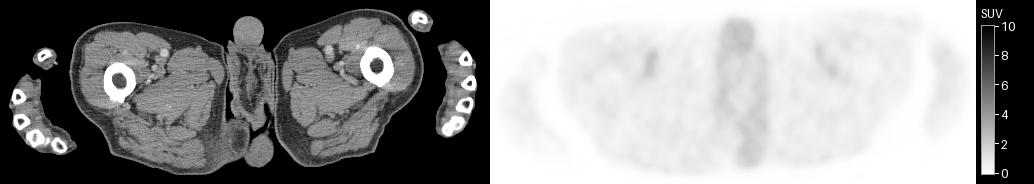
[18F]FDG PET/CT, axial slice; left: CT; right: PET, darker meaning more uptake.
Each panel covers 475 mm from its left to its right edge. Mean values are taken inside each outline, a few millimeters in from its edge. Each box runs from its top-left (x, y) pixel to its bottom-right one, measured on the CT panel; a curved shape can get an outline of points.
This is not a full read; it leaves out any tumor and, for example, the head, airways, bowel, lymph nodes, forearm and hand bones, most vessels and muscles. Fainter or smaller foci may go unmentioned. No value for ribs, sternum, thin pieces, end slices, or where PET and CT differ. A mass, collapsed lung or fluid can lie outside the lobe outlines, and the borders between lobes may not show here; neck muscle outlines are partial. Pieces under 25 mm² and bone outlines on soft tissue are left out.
Upper thighs.
[{"structure": "left gluteus maximus", "location": "outline (375, 99) (380, 106) (363, 134) (338, 145) (324, 146) (327, 139)", "uptake": "SUVmean about 0.6"}, {"structure": "right gluteus maximus", "location": "(119, 116) to (200, 163)", "uptake": "SUVmean about 0.6"}, {"structure": "left femur", "location": "(360, 46) to (393, 86)", "uptake": "SUVmean about 0.5"}, {"structure": "right femur", "location": "(104, 62) to (135, 102)", "uptake": "SUVmean about 0.6"}]